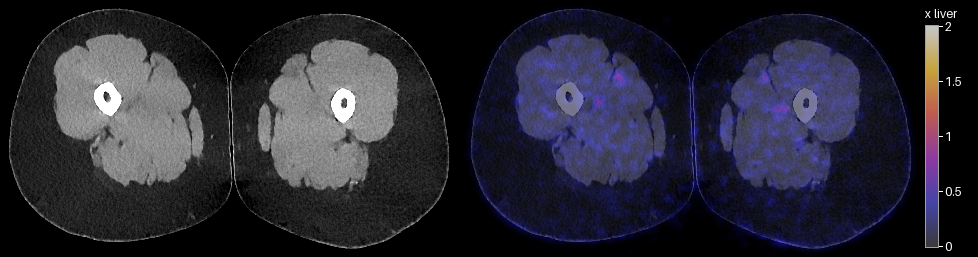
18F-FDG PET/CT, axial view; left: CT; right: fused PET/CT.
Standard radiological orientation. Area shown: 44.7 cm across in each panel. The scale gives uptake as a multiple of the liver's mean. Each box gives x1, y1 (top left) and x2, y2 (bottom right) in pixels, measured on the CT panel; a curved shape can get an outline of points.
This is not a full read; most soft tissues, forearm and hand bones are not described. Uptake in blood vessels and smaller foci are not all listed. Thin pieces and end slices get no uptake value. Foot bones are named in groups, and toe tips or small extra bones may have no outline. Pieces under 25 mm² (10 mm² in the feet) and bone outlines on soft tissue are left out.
Thigh level.
Anatomy and uptake:
- Left femur: x1=331 y1=86 x2=356 y2=121; about 0.1 x liver
- Right femur: x1=94 y1=80 x2=121 y2=114; about 0.1 x liver